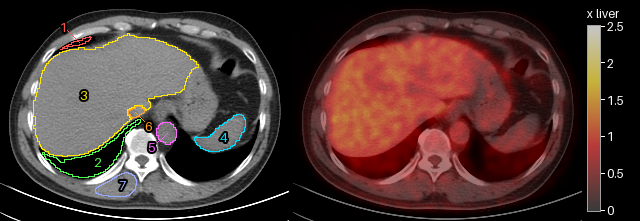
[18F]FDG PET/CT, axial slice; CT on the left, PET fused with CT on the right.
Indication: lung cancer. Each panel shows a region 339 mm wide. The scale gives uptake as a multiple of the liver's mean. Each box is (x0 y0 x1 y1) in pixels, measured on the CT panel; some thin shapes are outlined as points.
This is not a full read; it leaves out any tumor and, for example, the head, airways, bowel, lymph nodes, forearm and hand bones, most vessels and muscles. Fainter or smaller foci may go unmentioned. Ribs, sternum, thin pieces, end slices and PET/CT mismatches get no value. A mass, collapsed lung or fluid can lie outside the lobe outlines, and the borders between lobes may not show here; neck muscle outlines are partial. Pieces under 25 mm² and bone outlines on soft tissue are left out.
Lower chest and upper abdomen.
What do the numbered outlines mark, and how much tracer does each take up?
1: right middle lobe
2: right lower lobe, mean uptake 0.7 times the liver's
3: liver, mean uptake on this slice 1.0 times the whole liver's mean
4: spleen, mean uptake 0.5 times the liver's
5: aorta, mean uptake 0.8 times the liver's
6: inferior vena cava
7: right deep back muscles, mean uptake 0.4 times the liver's
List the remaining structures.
Left lower lobe: (167 132 254 180); mean uptake 0.3 times the liver's
Stomach: (174 65 217 131); mean uptake 0.5 times the liver's
Left deep back muscles: (145 174 192 199); mean uptake 0.3 times the liver's
Vertebra: (126 130 157 180)
Right ribs: (43 49 53 62) and (31 81 36 94) and (28 112 31 129) and outline 125,152 126,159 118,171 99,182 87,183 107,172 118,162 and (37 153 53 172)
Left ribs: (244 50 255 62) and (259 79 265 93) and (260 112 264 128) and outline 160,154 174,172 192,184 187,185 171,177 161,165 159,160 and (232 155 251 176)